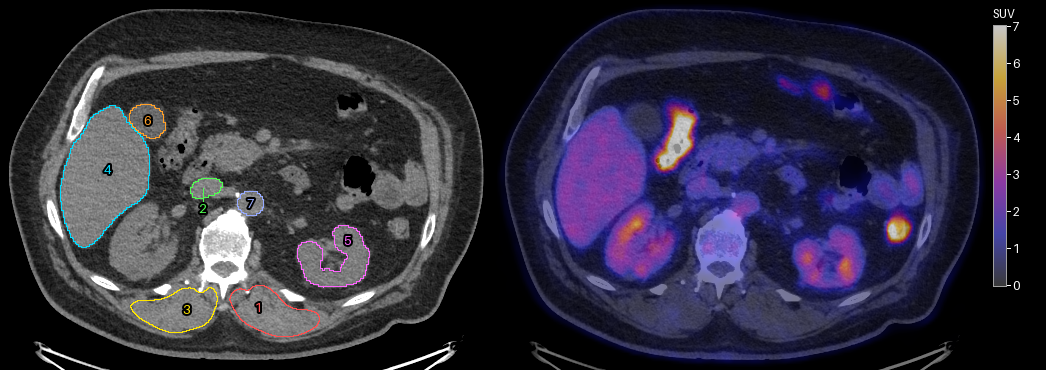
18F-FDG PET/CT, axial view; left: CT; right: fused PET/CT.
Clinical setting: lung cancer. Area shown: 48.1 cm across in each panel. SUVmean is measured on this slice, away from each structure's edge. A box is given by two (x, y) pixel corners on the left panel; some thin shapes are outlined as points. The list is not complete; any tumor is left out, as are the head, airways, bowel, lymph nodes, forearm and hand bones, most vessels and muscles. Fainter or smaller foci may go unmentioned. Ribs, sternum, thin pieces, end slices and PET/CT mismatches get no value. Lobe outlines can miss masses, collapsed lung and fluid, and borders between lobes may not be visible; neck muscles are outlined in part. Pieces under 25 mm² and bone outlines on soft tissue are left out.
Abdominal level.
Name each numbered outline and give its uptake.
1: left deep back muscles, SUVmean 0.4
2: inferior vena cava, SUVmean 1.7, below the liver
3: right deep back muscles, SUVmean 0.5
4: liver, SUVmean 2.3
5: left kidney, SUVmean 2.7, above the liver
6: gallbladder, SUVmean 0.4, well below the liver
7: aorta, SUVmean 1.9, below the liver
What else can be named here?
Right kidney: (109, 204)-(176, 280); SUVmean 2.8, above the liver
Pancreas: (204, 133)-(254, 170); SUVmean 1.3, below the liver
Left psoas: (252, 258)-(256, 264)
Right psoas: (192, 255)-(197, 264)
Vertebra: (200, 215)-(249, 295); SUVmean 1.5
Right ribs: (68, 102)-(82, 139) and (48, 201)-(62, 236) and (92, 277)-(117, 289) and (154, 285)-(169, 293)
Left ribs: (421, 215)-(434, 246) and (282, 290)-(303, 300) and (344, 293)-(372, 305)
On PET there is increased uptake at (345, 260)-(352, 272), in or next to the left kidney (peak SUV 4.9 in this picture). On PET there is increased uptake at (126, 217)-(145, 238), in or next to the right kidney (peak SUV 5.4 in this picture).
There is increased uptake outside the named organs at (391, 219)-(414, 241) (peak above SUV 7, the top of the scale). Uptake is also increased at (160, 109)-(198, 170) (peak above SUV 7, the top of the scale).